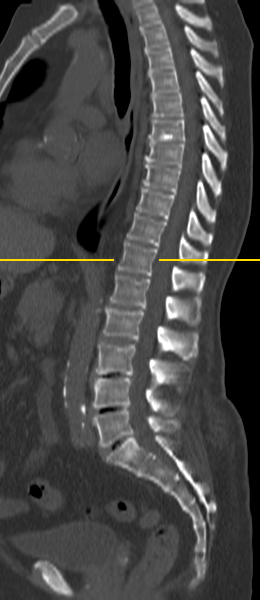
The yellow line on this side view shows where the following axial slice lies.
The line crosses the T12 vertebral body.
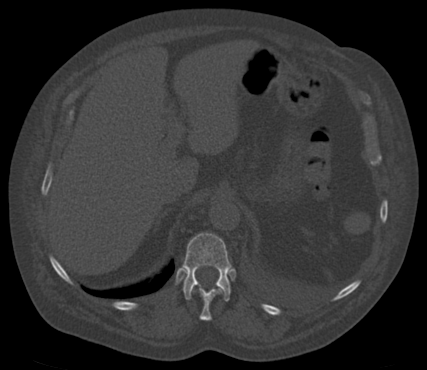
CT, axial slice, bone window.
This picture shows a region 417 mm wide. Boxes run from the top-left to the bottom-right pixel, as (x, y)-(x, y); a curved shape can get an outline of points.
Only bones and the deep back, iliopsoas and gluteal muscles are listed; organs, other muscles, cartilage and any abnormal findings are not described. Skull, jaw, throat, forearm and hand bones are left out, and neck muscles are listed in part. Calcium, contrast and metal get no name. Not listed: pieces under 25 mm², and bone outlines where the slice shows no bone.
Anatomy:
Part of T11: outline (199, 289) (206, 293) (213, 289) (221, 290) (221, 294) (214, 295) (208, 304) (208, 312) (210, 313) (208, 320) (200, 318) (203, 311) (203, 299) (198, 292) (194, 291)
T12: (183, 233)-(230, 300)
Left rib 8: (371, 156)-(381, 164)
Left rib 9: (380, 201)-(387, 223)
Left rib 10: (331, 281)-(359, 300)
Left rib 11: (262, 304)-(279, 314)
Left rib 12: (229, 269)-(235, 280)
Right rib 9: (42, 168)-(51, 195)
Right rib 10: (51, 258)-(73, 284)
Right rib 11: (114, 302)-(138, 309)
Right rib 12: (175, 268)-(184, 283)
Left paraspinal muscles: (214, 298)-(276, 338)
Right paraspinal muscles: (131, 293)-(196, 337)